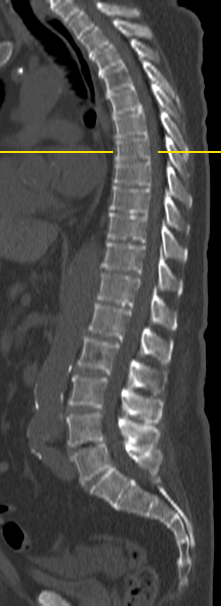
The yellow line on this side view shows where the following axial slice lies.
The line crosses the T7 vertebral body.
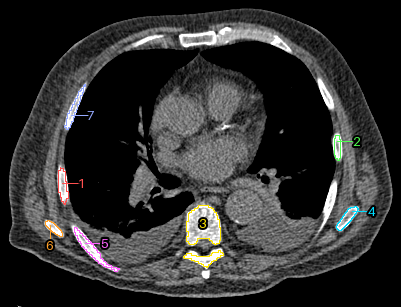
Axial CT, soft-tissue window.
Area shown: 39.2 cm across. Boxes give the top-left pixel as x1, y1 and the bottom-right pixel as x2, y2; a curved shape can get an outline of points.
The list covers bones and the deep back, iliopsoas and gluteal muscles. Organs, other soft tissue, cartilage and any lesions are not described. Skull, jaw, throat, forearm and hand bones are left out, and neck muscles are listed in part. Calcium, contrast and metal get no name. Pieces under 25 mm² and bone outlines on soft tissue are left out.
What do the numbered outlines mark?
1: right 6th rib
2: left 6th rib
3: T7 vertebra
4: left scapula
5: right 7th rib
6: right scapula
7: right 5th rib
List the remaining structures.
Part of T6: x1=203 y1=270 x2=208 y2=277
Left 4th rib: x1=271 y1=36 x2=291 y2=52
Left 5th rib: x1=318 y1=79 x2=333 y2=109
Left 7th rib: x1=318 y1=182 x2=336 y2=231
Sternum: x1=179 y1=31 x2=217 y2=46
Left deep back muscles: x1=212 y1=259 x2=254 y2=277
Right deep back muscles: x1=157 y1=261 x2=200 y2=280